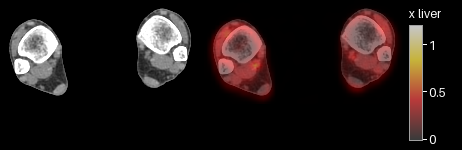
PET/CT with FDG, transverse slice; CT on the left, PET fused with CT on the right.
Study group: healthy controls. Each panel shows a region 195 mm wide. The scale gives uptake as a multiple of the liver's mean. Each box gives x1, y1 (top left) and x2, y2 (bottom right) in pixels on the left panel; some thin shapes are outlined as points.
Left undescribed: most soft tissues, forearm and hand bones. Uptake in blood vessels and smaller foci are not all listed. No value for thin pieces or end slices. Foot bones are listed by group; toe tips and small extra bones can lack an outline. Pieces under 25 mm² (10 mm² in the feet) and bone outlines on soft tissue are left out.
Lower legs.
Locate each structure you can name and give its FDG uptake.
Anatomy and uptake:
- Left fibula: x1=173 y1=45 x2=186 y2=61
- Right fibula: x1=14 y1=58 x2=29 y2=73
- Left tibia: x1=139 y1=15 x2=181 y2=54; mean uptake 0.1 times the liver's
- Right tibia: x1=18 y1=26 x2=57 y2=63; mean uptake 0.2 times the liver's